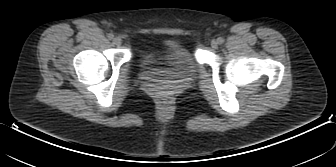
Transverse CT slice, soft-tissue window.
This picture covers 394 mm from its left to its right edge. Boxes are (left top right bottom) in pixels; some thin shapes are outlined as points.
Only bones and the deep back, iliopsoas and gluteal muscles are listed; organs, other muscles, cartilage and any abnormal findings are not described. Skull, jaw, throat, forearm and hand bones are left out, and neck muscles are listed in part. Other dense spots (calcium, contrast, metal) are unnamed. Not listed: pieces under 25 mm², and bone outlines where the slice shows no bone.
Pelvis.
The left acetabulum, superior pubic ramus and ischium are at outline 198,50 214,54 218,60 218,78 223,83 232,82 236,86 234,97 238,104 237,111 229,112 221,106 212,69 207,63 197,60. Right acetabulum, superior pubic ramus and ischium at outline 108,49 127,50 129,58 120,65 111,102 104,106 88,87 93,83 107,81 112,75 111,62 103,53. Left femur: (225 56 283 88). Right femur: (73 50 107 85). Left gluteus maximus at outline 284,86 288,89 288,97 282,105 243,126 225,131 189,129 189,123 194,119 234,116 256,98. Right gluteus maximus at outline 46,84 77,95 101,115 135,118 139,124 107,125 52,106 40,98 40,91. Right gluteus medius: (38 37 57 81). The right gluteus minimus is at (54 57 66 76). Left iliopsoas at (226 34 249 54). The right iliopsoas is at (81 24 108 46).